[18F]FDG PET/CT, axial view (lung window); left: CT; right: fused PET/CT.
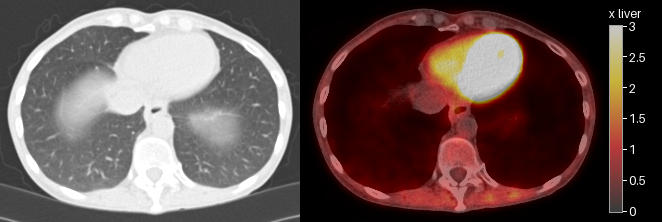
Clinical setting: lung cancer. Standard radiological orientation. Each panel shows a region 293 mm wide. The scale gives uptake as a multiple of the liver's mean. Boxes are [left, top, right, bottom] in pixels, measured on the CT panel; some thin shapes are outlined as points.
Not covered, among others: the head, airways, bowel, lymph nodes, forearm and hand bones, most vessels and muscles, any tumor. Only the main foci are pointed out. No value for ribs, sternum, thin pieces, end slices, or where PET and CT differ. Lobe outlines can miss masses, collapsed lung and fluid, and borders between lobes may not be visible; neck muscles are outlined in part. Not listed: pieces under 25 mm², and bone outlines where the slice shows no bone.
Thoracic level.
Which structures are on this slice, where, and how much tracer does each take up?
The liver is at [104, 85, 119, 92]. The left lower lobe is at [169, 53, 279, 188], mean uptake 0.3 times the liver's. The right lower lobe is at [21, 59, 145, 192], mean uptake 0.4 times the liver's. Right middle lobe [30, 25, 148, 75]: mean uptake 0.3 times the liver's. The left upper lobe is at [207, 32, 249, 64]. Myocardium [168, 37, 216, 89]: peak over 3 x liver, where the scale ends. Left ventricle [188, 43, 210, 72]: over 3 x liver, where the scale ends. The right ventricle is at [129, 35, 195, 79], over 3 x liver, where the scale ends. Aorta, [152, 116, 172, 137], mean uptake 0.5 times the liver's. The inferior vena cava is at [110, 90, 142, 114], mean uptake 0.7 times the liver's. Left deep back muscles, [161, 189, 212, 208], mean uptake 1.1 times the liver's. Right deep back muscles [104, 190, 151, 209]: mean uptake 1.1 times the liver's. The sternum is at [143, 24, 153, 29]. Vertebrae (parts of two levels) [135, 138, 179, 191] and [141, 184, 162, 209]: mean uptake 0.8 times the liver's. The right ribs are at [29, 52, 43, 69] and [16, 85, 25, 101] and [16, 118, 22, 135] and [26, 155, 37, 171] and [60, 187, 83, 197]. Left ribs: [243, 42, 260, 55] and [270, 72, 282, 84] and [278, 101, 283, 117] and [275, 135, 282, 152] and [174, 164, 194, 186] and [235, 175, 257, 191].